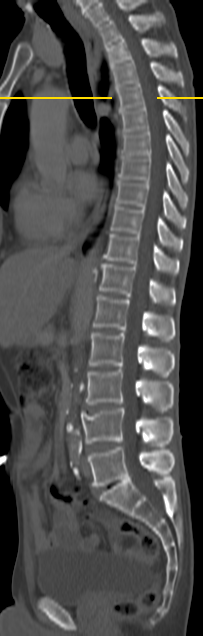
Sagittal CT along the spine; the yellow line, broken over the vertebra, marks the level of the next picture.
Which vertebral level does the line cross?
The line crosses the T5 vertebral body.
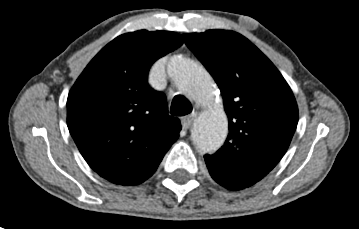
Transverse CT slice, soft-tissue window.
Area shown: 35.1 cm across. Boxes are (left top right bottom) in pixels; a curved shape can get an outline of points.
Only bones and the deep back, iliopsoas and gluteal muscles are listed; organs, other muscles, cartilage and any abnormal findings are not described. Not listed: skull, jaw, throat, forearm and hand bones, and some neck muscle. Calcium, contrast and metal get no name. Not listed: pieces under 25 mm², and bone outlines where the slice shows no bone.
| Structure | Location |
|---|---|
| T5 vertebra | (164 142 197 172) and outline 166,179 178,185 185,185 192,181 199,184 192,187 178,200 178,195 163,184 |
| left 3rd rib | (281 71 297 92) |
| left 4th rib | (297 118 305 137) |
| left 5th rib | (277 147 294 175) |
| right 2nd rib | (112 30 120 38) |
| right 3rd rib | (59 90 66 107) |
| right 4th rib | (59 121 68 143) |
| right 5th rib | (75 153 98 183) |
| sternum | (158 14 196 30) |
| left scapula | outline 321,123 328,128 327,133 314,144 311,155 305,164 274,193 274,189 304,162 316,137 318,125 |
| right scapula | outline 34,127 45,129 49,151 57,166 72,177 89,195 98,198 99,202 88,202 79,198 80,188 52,163 47,153 46,142 41,136 33,134 |
| left deep back muscles | (184 190 215 209) |
| right deep back muscles | (143 188 174 207) |